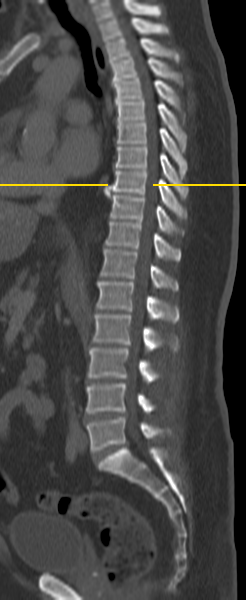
Sagittal CT along the spine; the yellow line, broken over the vertebra, marks the level of the next picture.
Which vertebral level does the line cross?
The line runs through the body of T9.
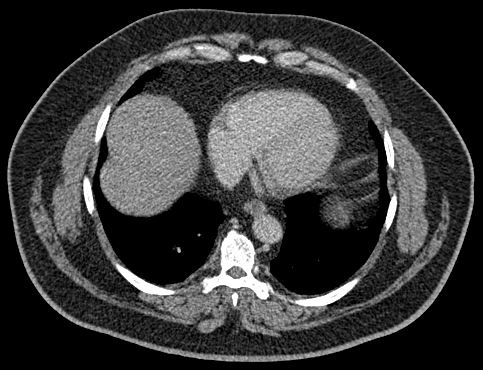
CT, axial slice, soft-tissue window.
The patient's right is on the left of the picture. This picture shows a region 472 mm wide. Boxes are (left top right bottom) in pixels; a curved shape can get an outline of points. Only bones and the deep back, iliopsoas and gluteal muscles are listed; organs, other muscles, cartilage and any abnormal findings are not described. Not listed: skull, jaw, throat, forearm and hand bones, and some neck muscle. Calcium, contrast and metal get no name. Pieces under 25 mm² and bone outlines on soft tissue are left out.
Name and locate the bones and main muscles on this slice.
Part of T8: (232 294 236 303). The T9 vertebra is at (203 234 267 297). Left 6th rib: (348 80 357 89). Left 7th rib at (385 134 393 168). The left 8th rib is at (386 197 396 230). Left 9th rib at outline 352,281 354,281 353,285 342,296 331,302 320,305 301,305 295,302 323,297 and (263 283 273 292). Right 7th rib at (95 107 108 140). Right 8th rib at (84 178 93 213). Right 9th rib at outline 118,266 152,286 173,291 173,293 149,293 141,290 121,273. Left deep back muscles: (240 291 290 323). The right deep back muscles are at (172 288 230 317).